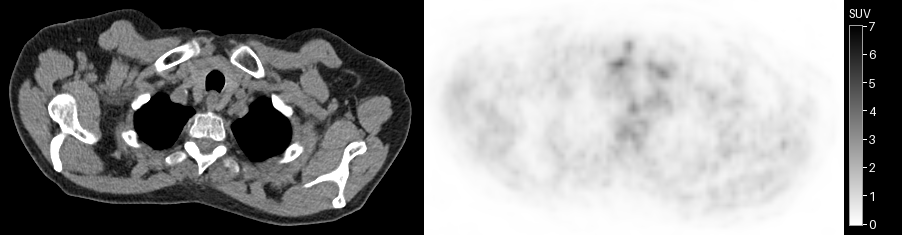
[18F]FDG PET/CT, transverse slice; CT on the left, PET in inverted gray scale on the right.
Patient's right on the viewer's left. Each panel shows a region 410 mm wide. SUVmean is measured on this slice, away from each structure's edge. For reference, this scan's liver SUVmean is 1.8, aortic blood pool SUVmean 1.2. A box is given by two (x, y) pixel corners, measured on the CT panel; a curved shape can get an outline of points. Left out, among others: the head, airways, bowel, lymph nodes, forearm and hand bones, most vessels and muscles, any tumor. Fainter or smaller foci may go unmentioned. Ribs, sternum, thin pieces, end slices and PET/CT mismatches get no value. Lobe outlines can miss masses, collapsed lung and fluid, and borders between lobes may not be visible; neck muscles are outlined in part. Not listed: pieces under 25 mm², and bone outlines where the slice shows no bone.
Lower neck and top of the chest.
Anatomy and uptake:
- Upper lobe of the left lung: (232, 99)-(288, 160); mean SUV 0.5, well below the liver
- Upper lobe of the right lung: (135, 94)-(193, 147); mean SUV 0.5, well below the liver
- Left lobe of the thyroid: (214, 57)-(238, 94)
- Right lobe of the thyroid: (191, 57)-(213, 99)
- Left paraspinal muscles: (206, 162)-(238, 187); mean SUV 0.8
- Right paraspinal muscles: (163, 159)-(196, 180); mean SUV 0.8
- Left clavicle: (231, 47)-(264, 76); mean SUV 1.0
- Right clavicle: (156, 41)-(198, 70); mean SUV 0.9
- Left scapula: outline (354, 142) (363, 142) (366, 149) (349, 161) (343, 189) (344, 205) (335, 207) (332, 202) (339, 189) (333, 181) (308, 185) (335, 170) (346, 147); mean SUV 1.1
- Right scapula: (48, 96)-(94, 171); mean SUV 1.3
- Vertebrae (parts of two levels): (189, 113)-(224, 140) and (185, 142)-(198, 150) and outline (185, 147) (198, 150) (200, 154) (218, 153) (223, 150) (225, 152) (200, 172) (199, 164) and (214, 147)-(224, 152) and (166, 153)-(185, 163) and (225, 159)-(238, 170); mean SUV 1.9
- Right ribs: (132, 94)-(148, 109) and (123, 131)-(139, 146)
- Left ribs: (272, 96)-(291, 117) and (280, 145)-(301, 161)
A focus of increased uptake lies in the lower neck or upper chest, near the midline, next to the right lobe of the thyroid and the right clavicle, at (187, 58)-(202, 70); SUV up to 4.0 here. There is a focus of increased uptake in the lower neck or upper chest, left of the midline, next to the left lobe of the thyroid and the left clavicle (SUV up to 3.2 here), at (233, 68)-(243, 77).